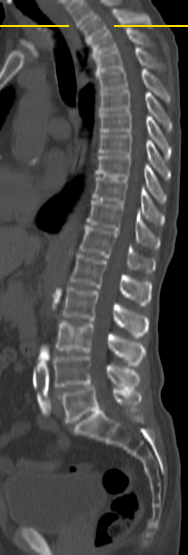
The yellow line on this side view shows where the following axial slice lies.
Level: T2.
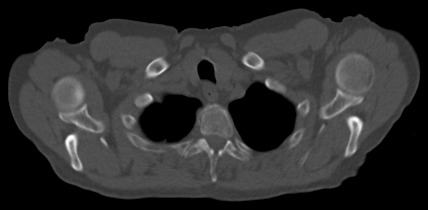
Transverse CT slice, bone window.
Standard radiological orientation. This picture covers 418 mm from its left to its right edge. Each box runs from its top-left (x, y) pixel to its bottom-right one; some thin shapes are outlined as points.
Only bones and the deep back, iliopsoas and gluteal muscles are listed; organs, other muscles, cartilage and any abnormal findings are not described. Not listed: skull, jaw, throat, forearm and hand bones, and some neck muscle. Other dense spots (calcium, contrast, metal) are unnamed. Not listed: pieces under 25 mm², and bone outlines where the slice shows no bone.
| Structure | Location |
|---|---|
| part of T1 | (202, 104) to (220, 111) |
| T2 vertebra | (201, 109) to (232, 136) and (208, 152) to (215, 180) |
| part of T3 | (219, 141) to (247, 162) and (184, 140) to (212, 156) |
| left 1st rib | (266, 79) to (285, 92) |
| left 2nd rib | (297, 101) to (308, 115) |
| left 3rd rib | (289, 129) to (302, 148) and (235, 140) to (250, 154) |
| right 1st rib | (135, 93) to (153, 108) |
| right 2nd rib | (121, 115) to (136, 128) |
| right 3rd rib | outline (127, 133) (133, 133) (151, 142) (154, 149) (172, 144) (190, 143) (181, 152) (166, 146) (163, 151) (147, 151) (134, 145) |
| left clavicle | (243, 52) to (267, 70) |
| right clavicle | (143, 58) to (167, 80) |
| left humerus | (334, 52) to (375, 96) |
| right humerus | (51, 75) to (85, 112) |
| left scapula | (318, 89) to (364, 155) |
| right scapula | (58, 104) to (105, 170) |
| left deep back muscles | (218, 156) to (246, 178) |
| right deep back muscles | (178, 153) to (208, 177) |